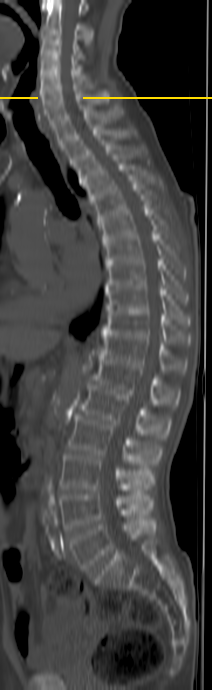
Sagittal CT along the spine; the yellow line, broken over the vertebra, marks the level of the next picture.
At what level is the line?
The line crosses the C6 vertebral body.
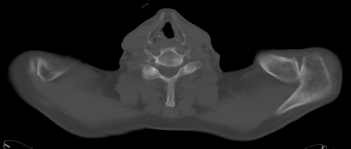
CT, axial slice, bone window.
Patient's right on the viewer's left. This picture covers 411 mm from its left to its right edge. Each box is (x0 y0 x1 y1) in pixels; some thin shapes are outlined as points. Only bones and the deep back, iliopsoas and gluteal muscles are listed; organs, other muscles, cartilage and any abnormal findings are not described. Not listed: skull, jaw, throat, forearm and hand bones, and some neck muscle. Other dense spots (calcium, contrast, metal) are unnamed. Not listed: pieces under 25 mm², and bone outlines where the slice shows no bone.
On this slice:
C6: (144 48 190 66)
Part of C7: outline 197,61 201,63 199,68 172,80 172,106 166,105 168,83 153,74 145,78 141,66 149,65 162,76 171,78 183,66
Left clavicle: (261 56 299 80)
Right clavicle: (37 60 58 79)
Left scapula: outline 303,59 314,73 317,83 313,85 325,91 314,100 278,111 301,84 299,77 and (319 66 326 76)
Left paraspinal muscles (part): (178 82 194 106)
Right paraspinal muscles (part): (140 83 160 105)